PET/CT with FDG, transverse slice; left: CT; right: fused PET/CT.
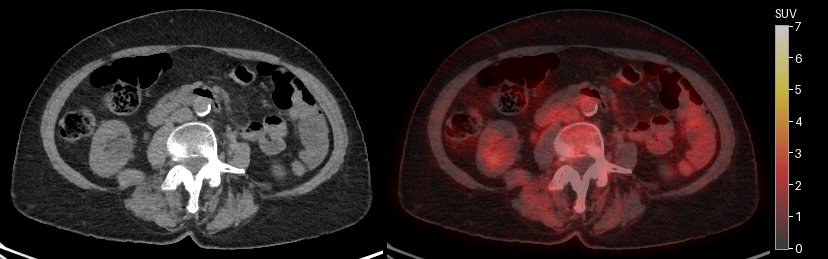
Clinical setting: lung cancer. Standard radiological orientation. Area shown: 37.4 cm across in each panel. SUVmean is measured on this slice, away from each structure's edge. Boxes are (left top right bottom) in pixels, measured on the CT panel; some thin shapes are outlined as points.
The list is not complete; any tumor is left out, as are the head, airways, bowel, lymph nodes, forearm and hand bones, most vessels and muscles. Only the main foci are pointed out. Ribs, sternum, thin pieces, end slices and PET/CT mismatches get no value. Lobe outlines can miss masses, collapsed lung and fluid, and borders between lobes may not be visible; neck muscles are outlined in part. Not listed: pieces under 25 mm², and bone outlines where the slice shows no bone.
The slice passes through the abdomen.
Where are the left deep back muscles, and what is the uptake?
At (201 181 253 229); SUVmean about 0.9.
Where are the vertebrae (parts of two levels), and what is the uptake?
Outline 195,122 211,129 215,138 215,157 222,164 243,172 220,171 215,184 210,177 204,177 198,191 197,208 191,212 188,209 191,195 185,185 181,182 173,187 176,173 183,169 194,179 210,160 202,155 177,156 170,150 168,140 175,129 and (162 166 180 189); SUVmean about 2.0.
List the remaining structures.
Aorta: (193 101 210 114)
Right psoas: (147 127 169 164); SUVmean about 0.8
Right deep back muscles: (128 184 185 226); SUVmean about 1.4
Right kidney: (89 119 133 175)
Left kidney: (273 166 282 175)
Left psoas: (227 134 248 166); SUVmean about 0.8
Inferior vena cava: (171 107 192 122); SUVmean about 2.1